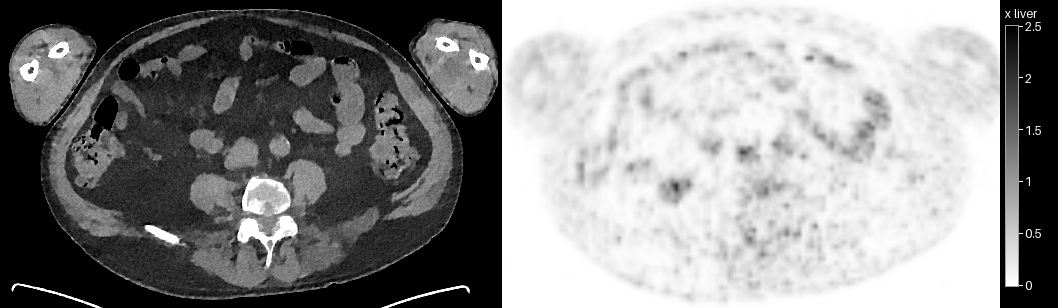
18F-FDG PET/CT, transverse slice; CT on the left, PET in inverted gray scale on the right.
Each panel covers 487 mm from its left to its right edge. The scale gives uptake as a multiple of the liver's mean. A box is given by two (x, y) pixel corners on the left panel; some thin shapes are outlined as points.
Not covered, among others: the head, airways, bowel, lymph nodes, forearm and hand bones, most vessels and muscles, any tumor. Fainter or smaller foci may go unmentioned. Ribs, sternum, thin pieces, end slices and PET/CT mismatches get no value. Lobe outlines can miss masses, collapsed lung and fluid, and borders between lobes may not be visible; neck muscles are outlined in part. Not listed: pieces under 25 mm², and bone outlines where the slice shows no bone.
Level of the iliac crests.
| Structure | Location | Uptake |
|---|---|---|
| right common iliac vein | (226, 157)-(236, 167) | - |
| inferior vena cava | (236, 142)-(257, 164) | mean uptake 0.9 times the liver's |
| left deep back muscles | (277, 231)-(340, 278) | mean uptake 0.3 times the liver's |
| right deep back muscles | (195, 234)-(262, 282) | mean uptake 0.3 times the liver's |
| left psoas | (290, 162)-(323, 204) | mean uptake 0.2 times the liver's |
| right psoas | (194, 176)-(233, 212) | mean uptake 0.2 times the liver's |
| right ilium | (144, 225)-(179, 244) | - |
| vertebrae (parts of two levels) | (243, 177)-(289, 215) and (280, 216)-(296, 235) and (237, 219)-(254, 241) and outline (281, 220) (288, 223) (293, 235) (283, 236) (274, 242) (271, 261) (266, 266) (266, 247) (253, 235) (243, 241) (244, 231) (250, 222) (254, 222) (264, 236) (273, 236) (280, 229) | mean uptake 0.6 times the liver's |